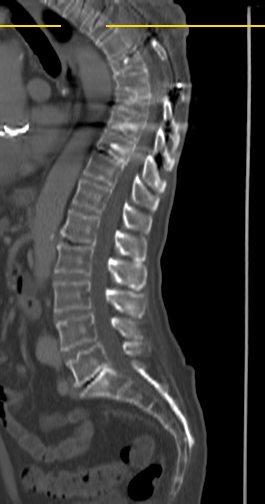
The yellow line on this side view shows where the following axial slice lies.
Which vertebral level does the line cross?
The line crosses the T4 vertebral body.
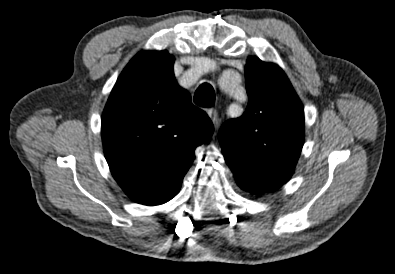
Transverse CT slice, soft-tissue window.
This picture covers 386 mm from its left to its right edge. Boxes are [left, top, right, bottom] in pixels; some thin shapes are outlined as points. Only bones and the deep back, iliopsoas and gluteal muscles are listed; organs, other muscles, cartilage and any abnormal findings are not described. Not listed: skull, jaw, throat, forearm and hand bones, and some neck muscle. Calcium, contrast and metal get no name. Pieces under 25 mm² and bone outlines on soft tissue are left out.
T4 vertebra at [182, 147, 243, 204]. Part of T5 at [180, 200, 207, 218] and [212, 203, 227, 213] and [233, 200, 242, 211]. The sternum is at [176, 17, 241, 47]. Left clavicle: [225, 40, 245, 54]. Right clavicle: [175, 41, 188, 51]. Left scapula: outline 335,150 346,150 348,156 336,166 330,184 309,208 308,224 296,231 276,232 275,226 282,214 305,206 325,185 329,176 328,157. Right scapula at outline 69,155 74,157 75,174 81,187 116,215 128,219 128,224 114,224 109,212 77,186 72,171 58,165 58,157. Right ribs at [145, 31, 164, 48] and [103, 72, 116, 93] and [91, 115, 101, 133] and [95, 154, 108, 177] and outline 186,182 191,188 190,195 172,209 134,214 125,207 128,204 159,206 167,203 183,189. Left ribs: [252, 38, 284, 68] and [305, 106, 314, 125] and [303, 141, 311, 156] and [285, 177, 301, 193] and outline 226,186 240,197 267,208 250,211 240,207 226,194.